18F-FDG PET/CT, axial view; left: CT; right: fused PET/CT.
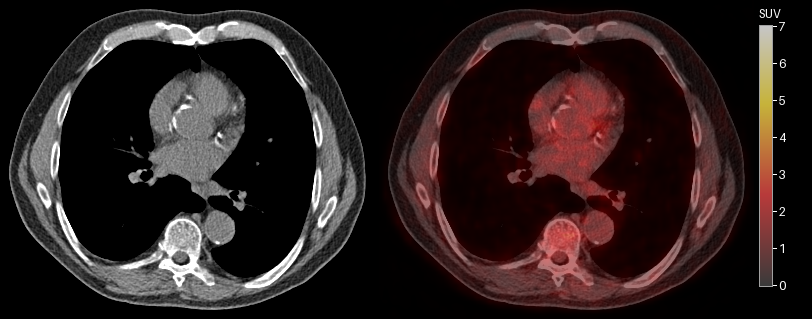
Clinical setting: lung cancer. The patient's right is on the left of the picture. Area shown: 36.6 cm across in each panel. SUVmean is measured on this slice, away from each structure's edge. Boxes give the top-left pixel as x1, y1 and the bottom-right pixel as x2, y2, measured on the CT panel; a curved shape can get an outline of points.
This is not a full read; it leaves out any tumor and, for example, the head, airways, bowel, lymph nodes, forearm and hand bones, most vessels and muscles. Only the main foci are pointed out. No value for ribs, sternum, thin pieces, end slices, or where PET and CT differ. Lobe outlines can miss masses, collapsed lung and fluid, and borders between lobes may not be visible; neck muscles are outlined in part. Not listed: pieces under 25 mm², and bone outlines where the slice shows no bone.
Chest.
| Structure | Location | Uptake |
|---|---|---|
| lower lobe of the left lung | x1=210 y1=171 x2=311 y2=276 | mean SUV 0.4 |
| lower lobe of the right lung | x1=61 y1=168 x2=203 y2=260 and x1=139 y1=162 x2=148 y2=167 | mean SUV 0.4 |
| middle lobe of the right lung | x1=59 y1=40 x2=198 y2=179 | mean SUV 0.3 |
| upper lobe of the left lung | x1=198 y1=40 x2=314 y2=187 | mean SUV 0.3 |
| upper lobe of the right lung | x1=182 y1=47 x2=198 y2=63 | - |
| heart muscle | x1=222 y1=105 x2=240 y2=118 | - |
| left atrium | x1=158 y1=140 x2=224 y2=178 | mean SUV 1.6 |
| right atrium | x1=145 y1=84 x2=175 y2=135 | mean SUV 1.3 |
| right ventricle | x1=187 y1=71 x2=231 y2=113 | mean SUV 1.4 |
| aorta | x1=204 y1=210 x2=235 y2=244 and x1=176 y1=110 x2=203 y2=135 | mean SUV 1.5 |
| left paraspinal muscles | x1=185 y1=277 x2=229 y2=298 | mean SUV 1.1 |
| right paraspinal muscles | x1=121 y1=271 x2=174 y2=292 | mean SUV 0.9 |
| left scapula | x1=318 y1=197 x2=336 y2=226 | - |
| right scapula | x1=37 y1=184 x2=50 y2=207 | - |
| sternum | x1=183 y1=30 x2=207 y2=44 | - |
| vertebrae (parts of two levels) | x1=159 y1=219 x2=214 y2=284 and x1=173 y1=274 x2=183 y2=286 | mean SUV 2.1 |
| right ribs | x1=88 y1=43 x2=109 y2=66 and x1=58 y1=93 x2=69 y2=124 and x1=52 y1=142 x2=58 y2=178 and outline 58,204 77,239 78,249 91,264 88,264 76,252 65,235 59,220 and x1=121 y1=250 x2=161 y2=267 | - |
| left ribs | x1=281 y1=53 x2=305 y2=87 and x1=313 y1=113 x2=321 y2=146 and x1=312 y1=170 x2=320 y2=212 and outline 299,241 301,246 294,260 275,280 265,286 244,286 277,267 | - |